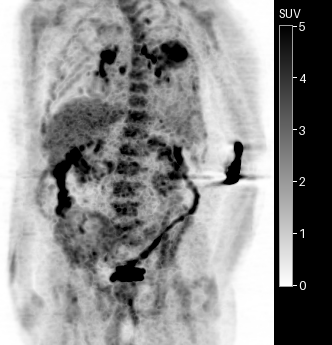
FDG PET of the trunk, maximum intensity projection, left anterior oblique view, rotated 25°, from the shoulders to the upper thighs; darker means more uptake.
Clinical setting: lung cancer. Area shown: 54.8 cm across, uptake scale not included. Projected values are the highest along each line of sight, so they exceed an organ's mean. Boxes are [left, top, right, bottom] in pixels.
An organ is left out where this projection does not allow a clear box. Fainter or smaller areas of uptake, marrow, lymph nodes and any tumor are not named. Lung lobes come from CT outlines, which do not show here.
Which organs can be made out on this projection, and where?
| Structure | Location | Uptake |
|---|---|---|
| liver | [41, 96, 133, 179] | around SUV 3.2 as projected |
| right kidney | [66, 131, 113, 188] | peak above the display maximum of SUV 5 |
| left kidney | [146, 142, 187, 203] | peak above the display maximum of SUV 5 |
| bladder | [107, 263, 146, 290] | peak above the display maximum of SUV 5 |
Increased uptake in the left arm or shoulder covers [221, 142, 244, 185] (peak above the display maximum of SUV 5). An area of increased uptake lies in the right lung field, in or next to the upper lobe of the right lung, covering [93, 44, 119, 85]; peak above the display maximum of SUV 5. An area of increased uptake lies in the chest, left of the midline, covering [153, 40, 191, 79]; peak above the display maximum of SUV 5. There is a focus of increased uptake in the chest, left of the midline (peak above the display maximum of SUV 5), at [140, 42, 158, 65]. A focus of increased uptake lies in the chest, right of the midline, at [117, 64, 128, 75]; peak above the display maximum of SUV 5. Focal uptake in the chest, left of the midline, at [154, 73, 170, 86]: peak above the display maximum of SUV 5.
Further increased uptake at [124, 187, 200, 266], [103, 161, 113, 174], [147, 137, 160, 147] and [126, 296, 133, 309] (highest among them: peak above the display maximum of SUV 5) lies outside the named organs, though on this projection it may overlap them. There is also increased uptake at [50, 161, 72, 219] and [65, 145, 91, 174] on this projection (highest among them: peak above the display maximum of SUV 5).